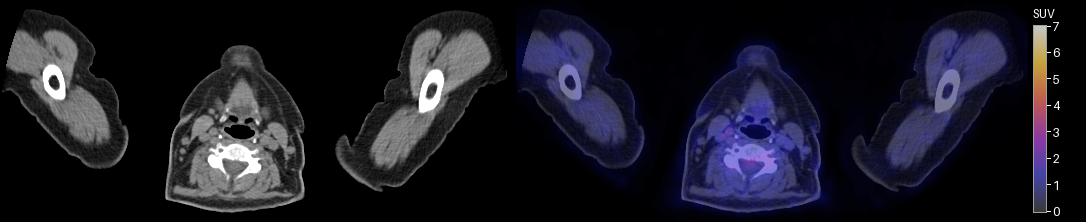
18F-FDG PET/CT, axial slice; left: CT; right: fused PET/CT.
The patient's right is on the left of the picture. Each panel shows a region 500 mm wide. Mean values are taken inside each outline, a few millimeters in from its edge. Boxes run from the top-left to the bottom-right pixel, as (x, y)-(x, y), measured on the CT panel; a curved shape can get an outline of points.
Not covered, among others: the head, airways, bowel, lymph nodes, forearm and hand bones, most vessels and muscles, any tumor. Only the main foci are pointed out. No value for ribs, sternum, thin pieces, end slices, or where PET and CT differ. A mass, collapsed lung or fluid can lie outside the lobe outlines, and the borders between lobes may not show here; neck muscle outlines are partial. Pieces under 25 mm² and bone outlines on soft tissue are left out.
The slice passes through the middle of the neck.
Left deep back muscles (part): (241, 181)-(250, 188). Left humerus (419, 69)-(443, 113): SUVmean about 0.7. Right humerus (43, 64)-(65, 100): SUVmean about 0.7. Cervical vertebra, (208, 143)-(259, 177), SUVmean about 1.5.